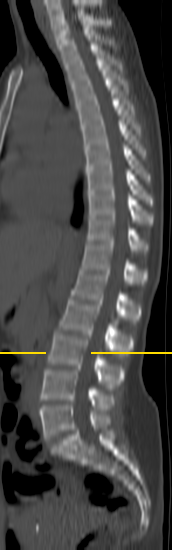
The yellow line on this side view shows where the following axial slice lies.
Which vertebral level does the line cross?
The line crosses the L3 vertebral body.
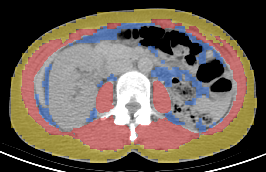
Transverse CT slice, soft-tissue window, with three tissues tinted.
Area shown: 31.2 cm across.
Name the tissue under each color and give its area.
Red: skeletal muscle, 94 cm²
Yellow: subcutaneous fat, 106 cm²
Blue: visceral fat, 35 cm²